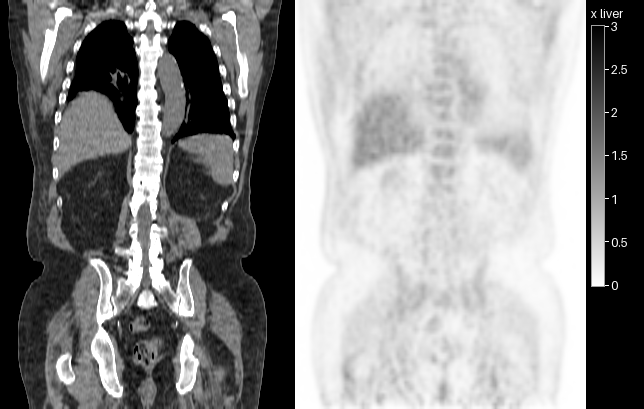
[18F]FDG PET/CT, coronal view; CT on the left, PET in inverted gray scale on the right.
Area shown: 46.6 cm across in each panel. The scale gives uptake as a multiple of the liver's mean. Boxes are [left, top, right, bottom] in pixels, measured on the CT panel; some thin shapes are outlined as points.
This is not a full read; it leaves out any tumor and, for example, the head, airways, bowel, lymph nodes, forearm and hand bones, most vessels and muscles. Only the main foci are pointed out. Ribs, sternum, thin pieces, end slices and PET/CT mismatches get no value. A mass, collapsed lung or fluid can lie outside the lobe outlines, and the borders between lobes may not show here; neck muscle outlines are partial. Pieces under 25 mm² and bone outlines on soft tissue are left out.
The plane lies in the back part of the trunk.
| Structure | Location | Uptake |
|---|---|---|
| liver | [58, 91, 130, 174] | here 1.0 times the whole liver's mean |
| lower lobe of the left lung | [169, 25, 234, 143] | about 0.3 x liver |
| lower lobe of the right lung | [68, 50, 137, 133] | about 0.4 x liver |
| upper lobe of the left lung | [175, 22, 188, 27] and [201, 34, 206, 40] and [192, 25, 195, 30] | - |
| upper lobe of the right lung | [77, 19, 133, 68] | about 0.3 x liver |
| spleen | [178, 134, 233, 186] | about 0.7 x liver |
| aorta | [158, 53, 184, 136] | about 0.8 x liver |
| left paraspinal muscles | [156, 0, 171, 15] and [169, 247, 181, 255] | - |
| right paraspinal muscles | [126, 0, 146, 15] | - |
| left gluteus maximus | [213, 293, 240, 358] and [224, 397, 232, 408] | about 0.4 x liver |
| right gluteus maximus | [50, 309, 64, 339] | - |
| left gluteus medius | [190, 269, 207, 321] | about 0.3 x liver |
| right gluteus medius | [72, 265, 98, 317] and [56, 331, 66, 349] | about 0.4 x liver |
| left psoas muscle | [162, 197, 165, 208] | - |
| right psoas muscle | [116, 194, 129, 246] | - |
| left pelvic bone | [176, 334, 198, 392] | about 0.5 x liver |
| left iliac bone | [177, 259, 193, 314] | about 0.6 x liver |
| right pelvic bone | [89, 259, 122, 396] | about 0.6 x liver |
| sacrum | [111, 275, 138, 314] and [152, 278, 179, 311] and [138, 293, 156, 308] | about 0.7 x liver |
| right femur | [56, 353, 74, 386] | about 0.3 x liver |
| left scapula | outline 230,9 232,9 235,16 238,49 241,55 245,56 247,62 246,96 240,96 239,93 240,66 237,58 235,31 233,25 222,18 224,12 229,12 | - |
| right scapula | outline 54,0 56,3 61,3 62,6 70,9 71,15 67,15 63,21 59,22 55,34 55,43 47,62 47,71 43,80 40,66 46,31 48,28 53,28 55,24 57,6 54,5 52,8 51,5 | about 0.4 x liver |
| vertebrae (parts of 17 levels) | [146, 0, 154, 8] and [127, 6, 132, 15] and [166, 6, 171, 11] and [139, 12, 160, 21] and [134, 22, 146, 30] and [155, 22, 165, 30] and [139, 34, 160, 52] and [140, 50, 158, 65] and [140, 66, 154, 80] and [139, 81, 154, 93] and [138, 94, 157, 108] and [138, 109, 159, 124] and [137, 125, 160, 143] and [135, 144, 161, 161] and [133, 162, 161, 183] and [133, 181, 158, 202] and [130, 203, 140, 218] and [150, 203, 156, 214] and [129, 225, 136, 236] and [150, 225, 166, 243] and [149, 237, 161, 268] and [116, 240, 141, 264] and [124, 259, 142, 280] and [150, 259, 162, 280] | about 0.8 x liver |
| right ribs | [84, 22, 94, 33] and [127, 22, 133, 30] and [134, 37, 140, 43] and [74, 41, 80, 52] and [136, 47, 138, 55] and [67, 62, 72, 74] and [63, 78, 69, 90] and [59, 94, 64, 105] and [55, 112, 60, 124] and [54, 137, 58, 149] and [53, 169, 57, 177] and [57, 197, 61, 205] | - |
| left ribs | [167, 22, 173, 30] and [201, 25, 210, 36] and [160, 37, 166, 46] and [214, 47, 220, 55] and [220, 66, 225, 77] and [224, 84, 229, 93] and [228, 100, 234, 108] and [231, 116, 235, 127] and [234, 140, 238, 152] and [234, 172, 238, 180] and [222, 203, 227, 211] | - |